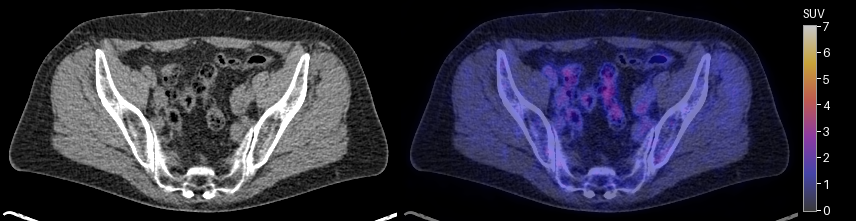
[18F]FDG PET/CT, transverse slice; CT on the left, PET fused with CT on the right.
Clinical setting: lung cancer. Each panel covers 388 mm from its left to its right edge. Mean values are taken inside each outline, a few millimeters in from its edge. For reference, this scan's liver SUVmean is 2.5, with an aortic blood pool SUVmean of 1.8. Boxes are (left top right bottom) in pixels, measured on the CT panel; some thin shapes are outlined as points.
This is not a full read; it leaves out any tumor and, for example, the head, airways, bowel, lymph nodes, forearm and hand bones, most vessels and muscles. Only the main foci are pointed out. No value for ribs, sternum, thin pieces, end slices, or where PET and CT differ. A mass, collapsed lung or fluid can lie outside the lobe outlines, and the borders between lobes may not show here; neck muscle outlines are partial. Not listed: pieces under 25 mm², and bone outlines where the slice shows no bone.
Pelvis.
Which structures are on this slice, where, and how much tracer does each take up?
| Structure | Location | Uptake |
|---|---|---|
| left external iliac artery | (243 80 252 97) | - |
| right external iliac artery | (143 66 151 74) | - |
| left external iliac vein | (238 90 252 108) | - |
| right external iliac vein | (149 74 155 86) | - |
| left gluteus maximus | outline 338,130 345,137 345,148 339,156 287,174 262,190 244,193 244,187 259,178 278,158 320,143 | SUVmean about 0.8 |
| right gluteus maximus | outline 58,126 82,132 128,158 152,178 159,187 159,194 144,193 122,176 64,153 55,142 | SUVmean about 0.7 |
| left gluteus medius | (281 57 346 150) | SUVmean about 1.1 |
| right gluteus medius | outline 70,57 77,58 78,93 96,117 122,135 123,145 107,142 86,129 67,128 59,122 53,103 53,86 59,66 | SUVmean about 0.9 |
| left gluteus minimus | outline 315,57 323,58 316,97 306,111 295,117 306,97 309,64 | SUVmean about 1.1 |
| right gluteus minimus | outline 84,52 91,55 92,83 111,122 96,113 84,94 79,79 79,58 | SUVmean about 0.8 |
| left iliopsoas | (250 47 302 106) | SUVmean about 0.9 |
| right iliopsoas | (104 47 151 105) | SUVmean about 0.8 |
| left ilium | outline 304,54 308,54 305,97 265,162 247,174 246,160 252,145 253,127 286,93 | SUVmean about 1.3 |
| right ilium | outline 96,49 102,50 118,93 137,107 148,123 152,137 152,166 144,166 136,159 123,130 101,102 96,89 | SUVmean about 1.3 |
| sacrum | outline 250,130 251,139 245,154 246,174 232,193 216,190 214,196 207,199 203,196 203,187 198,185 192,189 192,196 186,197 182,190 167,191 156,182 153,132 165,158 163,163 172,177 182,178 192,167 206,167 222,180 232,171 232,160 | SUVmean about 1.2 |